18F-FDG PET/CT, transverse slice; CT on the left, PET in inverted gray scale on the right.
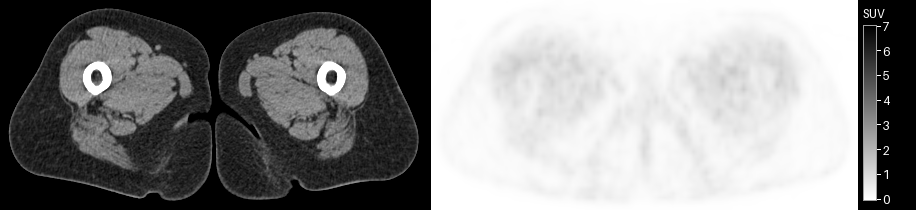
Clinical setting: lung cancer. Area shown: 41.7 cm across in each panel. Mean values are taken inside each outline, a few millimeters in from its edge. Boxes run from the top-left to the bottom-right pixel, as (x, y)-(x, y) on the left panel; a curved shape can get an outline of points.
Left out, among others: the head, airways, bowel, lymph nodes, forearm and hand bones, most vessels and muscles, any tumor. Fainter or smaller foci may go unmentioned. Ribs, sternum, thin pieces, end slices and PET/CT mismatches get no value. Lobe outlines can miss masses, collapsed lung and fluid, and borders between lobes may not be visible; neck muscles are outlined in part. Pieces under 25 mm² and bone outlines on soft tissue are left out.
Upper thighs.
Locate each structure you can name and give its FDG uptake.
Left gluteus maximus (326, 121)-(348, 150): SUVmean about 0.4. Right gluteus maximus, (75, 116)-(126, 161), SUVmean about 0.6. The left femur is at (317, 61)-(345, 94), SUVmean about 0.6. Right femur, (83, 61)-(111, 94), SUVmean about 0.7.